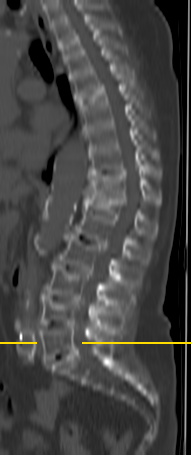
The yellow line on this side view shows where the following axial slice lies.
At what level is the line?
The line crosses the L5 vertebral body.
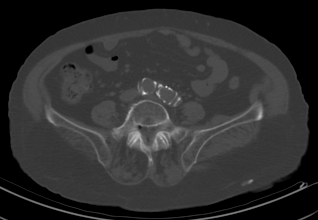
CT, axial slice, bone window.
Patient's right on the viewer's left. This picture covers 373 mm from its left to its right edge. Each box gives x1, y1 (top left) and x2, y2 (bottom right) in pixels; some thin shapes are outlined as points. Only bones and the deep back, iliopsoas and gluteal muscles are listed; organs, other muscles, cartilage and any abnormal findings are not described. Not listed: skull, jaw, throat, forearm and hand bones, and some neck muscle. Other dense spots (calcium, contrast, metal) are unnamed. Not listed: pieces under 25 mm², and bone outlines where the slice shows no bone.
[{"structure": "L5", "location": "x1=114 y1=100 x2=170 y2=136 and outline 157,135 162,138 165,147 150,153 152,164 149,165 147,155 131,144 139,136 146,146 150,146"}, {"structure": "left iliac bone", "location": "outline 256,102 262,106 260,119 231,127 211,137 199,150 195,162 187,171 184,170 181,156 196,131 225,123 243,114"}, {"structure": "right iliac bone", "location": "outline 48,106 73,123 101,134 110,155 107,165 104,166 98,160 95,149 84,136 50,122 46,117"}, {"structure": "sacrum", "location": "x1=162 y1=127 x2=194 y2=142 and x1=112 y1=131 x2=120 y2=138"}, {"structure": "left paraspinal muscles", "location": "x1=156 y1=152 x2=181 y2=184"}, {"structure": "right paraspinal muscles", "location": "x1=111 y1=147 x2=145 y2=182"}, {"structure": "left gluteus medius", "location": "x1=201 y1=123 x2=259 y2=159"}, {"structure": "right gluteus medius", "location": "x1=54 y1=129 x2=93 y2=158"}, {"structure": "left psoas muscle", "location": "x1=182 y1=102 x2=203 y2=122"}, {"structure": "left iliacus muscle", "location": "x1=200 y1=117 x2=222 y2=128"}, {"structure": "right psoas muscle", "location": "x1=92 y1=101 x2=115 y2=125"}]